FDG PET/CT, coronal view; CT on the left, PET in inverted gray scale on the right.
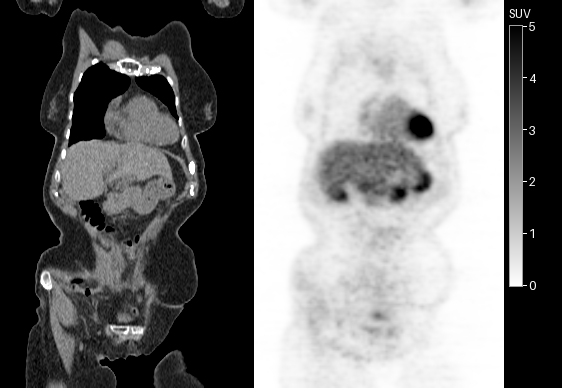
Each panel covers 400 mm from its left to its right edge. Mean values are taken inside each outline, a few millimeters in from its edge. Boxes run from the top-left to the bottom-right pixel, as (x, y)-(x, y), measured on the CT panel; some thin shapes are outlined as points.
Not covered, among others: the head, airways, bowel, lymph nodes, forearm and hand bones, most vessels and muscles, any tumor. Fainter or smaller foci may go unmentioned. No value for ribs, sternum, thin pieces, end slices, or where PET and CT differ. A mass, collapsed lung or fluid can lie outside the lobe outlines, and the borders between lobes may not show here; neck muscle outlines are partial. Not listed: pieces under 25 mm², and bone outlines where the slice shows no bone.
The plane lies in the front part of the trunk.
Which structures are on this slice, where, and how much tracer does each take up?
[{"structure": "urinary bladder", "location": "(118, 315)-(128, 320)"}, {"structure": "liver", "location": "(61, 141)-(171, 200)", "uptake": "SUVmean 2.7 away from the focus"}, {"structure": "right middle lobe", "location": "(69, 92)-(113, 143)", "uptake": "SUVmean 0.5"}, {"structure": "left upper lobe", "location": "(136, 77)-(176, 117)", "uptake": "SUVmean 0.4"}, {"structure": "right upper lobe", "location": "(76, 64)-(129, 96)", "uptake": "SUVmean 0.4"}, {"structure": "pancreas", "location": "(103, 184)-(140, 211)", "uptake": "SUVmean 2.4"}, {"structure": "stomach", "location": "(138, 176)-(174, 213)", "uptake": "SUVmean 2.9"}, {"structure": "myocardium", "location": "(156, 114)-(178, 143)", "uptake": "peak above SUV 5, the top of the scale"}, {"structure": "right atrium", "location": "(106, 105)-(113, 126)"}, {"structure": "left ventricle", "location": "(166, 127)-(172, 138)"}, {"structure": "right ventricle", "location": "(117, 96)-(164, 145)", "uptake": "SUVmean 2.1"}, {"structure": "right iliopsoas", "location": "(59, 289)-(75, 325)", "uptake": "SUVmean 1.2"}, {"structure": "left pubic bone near the pubic tubercle", "location": "(131, 326)-(141, 335)"}, {"structure": "right ilium", "location": "(40, 270)-(50, 288)", "uptake": "SUVmean 1.0"}, {"structure": "right pubic bone near the pubic tubercle", "location": "(111, 324)-(127, 335)", "uptake": "SUVmean 1.7"}, {"structure": "sternum", "location": "(116, 58)-(140, 74)"}, {"structure": "right ribs", "location": "(92, 60)-(97, 65) and (78, 73)-(82, 81) and (70, 94)-(72, 100) and (69, 112)-(71, 119) and (67, 129)-(68, 138) and (62, 150)-(64, 158) and (55, 172)-(59, 181) and (54, 191)-(56, 194)"}, {"structure": "left ribs", "location": "(167, 77)-(171, 85) and (175, 97)-(176, 106) and (178, 118)-(181, 126) and (182, 137)-(185, 147) and (189, 163)-(193, 173)"}]
There is a focus of increased uptake in the liver (peak SUV 4.6 in this picture), at (84, 193)-(90, 198).